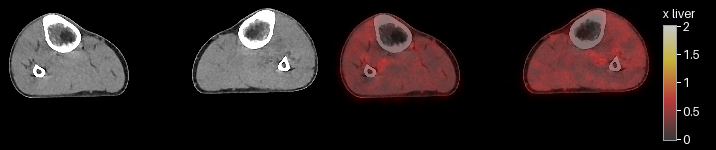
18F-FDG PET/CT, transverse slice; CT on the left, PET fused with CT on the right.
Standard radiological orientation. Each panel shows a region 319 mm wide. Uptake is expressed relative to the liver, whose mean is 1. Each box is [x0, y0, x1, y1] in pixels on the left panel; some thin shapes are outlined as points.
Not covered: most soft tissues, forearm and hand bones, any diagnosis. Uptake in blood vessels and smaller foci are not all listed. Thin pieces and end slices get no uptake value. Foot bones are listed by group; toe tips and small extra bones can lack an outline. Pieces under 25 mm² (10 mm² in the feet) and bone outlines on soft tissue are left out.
Lower legs.
Outlined structures:
Left fibula: [278, 57, 290, 70]
Right fibula: [33, 64, 44, 76]
Left tibia: [238, 9, 276, 48]; mean uptake 0.1 times the liver's
Right tibia: [42, 14, 81, 51]; mean uptake 0.1 times the liver's